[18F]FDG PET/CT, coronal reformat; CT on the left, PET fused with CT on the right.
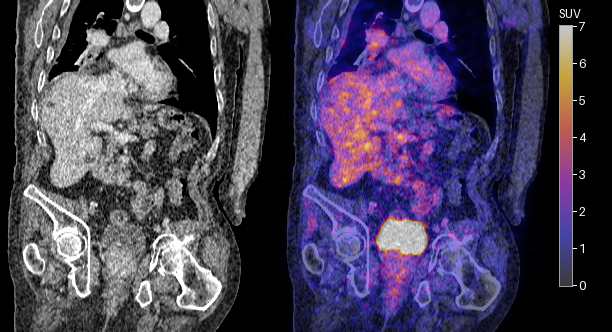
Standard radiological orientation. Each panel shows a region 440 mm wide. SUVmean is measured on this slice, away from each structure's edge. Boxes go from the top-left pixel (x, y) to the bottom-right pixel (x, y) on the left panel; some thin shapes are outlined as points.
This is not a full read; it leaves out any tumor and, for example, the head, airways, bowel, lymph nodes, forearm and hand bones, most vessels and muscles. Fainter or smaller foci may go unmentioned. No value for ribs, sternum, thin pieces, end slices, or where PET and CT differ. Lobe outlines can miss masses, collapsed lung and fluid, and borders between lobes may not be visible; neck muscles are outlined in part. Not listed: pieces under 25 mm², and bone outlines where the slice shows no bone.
The plane lies in the middle of the trunk.
The urinary bladder is at (101, 223) to (144, 250), peak over SUV 7, where the scale ends. Liver, (41, 73) to (157, 187), SUVmean about 3.4. The left lower lobe is at (161, 98) to (184, 106) and (210, 122) to (215, 134) and (161, 9) to (165, 16). Right lower lobe at (56, 56) to (77, 68) and (49, 69) to (56, 74) and (113, 13) to (120, 18). Right middle lobe at (59, 51) to (81, 59). The left upper lobe is at (158, 0) to (216, 123), SUVmean about 0.4. The right upper lobe is at (65, 0) to (122, 52), SUVmean about 0.9. Pancreas (123, 122) to (157, 138) and (106, 135) to (122, 170): SUVmean about 2.3. Stomach (156, 107) to (187, 128): SUVmean about 1.9. The myocardium is at (140, 64) to (173, 98), SUVmean about 2.2. Left atrium (109, 45) to (153, 82): SUVmean about 2.7. Right atrium at (111, 71) to (120, 78). Left ventricle at (142, 69) to (159, 85). The aorta is at (141, 2) to (160, 27), SUVmean about 2.2. Left iliac or femoral artery: (163, 218) to (168, 224). Right iliac or femoral artery: (90, 201) to (96, 207). Left iliac or femoral vein: (153, 223) to (160, 232). Right iliac or femoral vein: (88, 206) to (94, 213). Inferior vena cava (98, 73) to (125, 93): SUVmean about 2.7. Portal and splenic vein, outline (97, 120) (110, 124) (117, 131) (135, 135) (136, 140) (120, 143) (107, 130) (90, 128) (90, 124), SUVmean about 3.4. The pulmonary artery is at (153, 23) to (168, 37) and (92, 34) to (108, 46), SUVmean about 2.8 outside the focus. The left gluteus maximus is at (163, 317) to (190, 331), SUVmean about 0.5. Right gluteus maximus (35, 289) to (61, 327): SUVmean about 0.7. Left gluteus medius: (216, 244) to (224, 256). Right gluteus medius, (21, 208) to (36, 243), SUVmean about 2.0. Left gluteus minimus, (203, 242) to (210, 260), SUVmean about 0.9. Right gluteus minimus (27, 201) to (50, 243): SUVmean about 1.2. Left iliopsoas (165, 218) to (207, 235): SUVmean about 1.5. The right iliopsoas is at (43, 191) to (86, 218), SUVmean about 1.3. Left hip bone outline (164, 233) (174, 234) (180, 242) (183, 241) (185, 236) (190, 236) (191, 234) (192, 239) (189, 239) (186, 243) (158, 252) (155, 267) (149, 271) (153, 242) (159, 234) and (135, 279) to (151, 307) and (158, 266) to (163, 273): SUVmean about 1.6. Right hip bone outline (29, 184) (33, 184) (53, 203) (66, 208) (74, 216) (82, 219) (88, 229) (90, 292) (84, 297) (76, 293) (71, 279) (67, 277) (71, 266) (64, 260) (64, 255) (71, 253) (75, 248) (75, 244) (69, 237) (62, 237) (56, 241) (53, 235) (53, 219) (39, 203) (24, 194) (24, 189): SUVmean about 1.4. Left femur (159, 242) to (220, 310): SUVmean about 0.9. Right femur (53, 233) to (80, 267) and (23, 244) to (44, 271): SUVmean about 0.8. The right scapula is at outline (49, 0) (52, 1) (44, 8) (42, 13) (42, 37) (39, 46) (37, 46) (35, 42) (35, 30) (37, 23) (40, 20) (43, 8), SUVmean about 1.1. The vertebra is at (126, 0) to (143, 10), SUVmean about 1.6. The right ribs are at (60, 0) to (68, 16) and (52, 26) to (59, 38) and (46, 47) to (52, 63) and (38, 71) to (44, 91) and (32, 99) to (36, 119) and (37, 131) to (44, 143). The left ribs are at (207, 6) to (213, 27) and (210, 38) to (215, 55) and (214, 68) to (220, 83) and (217, 90) to (223, 110) and (208, 137) to (218, 155).
Focal uptake at the edge of the pulmonary artery, at (93, 43) to (96, 46): peak SUV 5.0 in this picture.